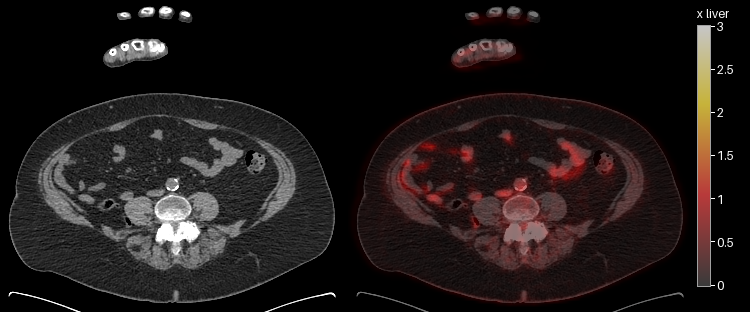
PET/CT with FDG, axial view; left: CT; right: fused PET/CT.
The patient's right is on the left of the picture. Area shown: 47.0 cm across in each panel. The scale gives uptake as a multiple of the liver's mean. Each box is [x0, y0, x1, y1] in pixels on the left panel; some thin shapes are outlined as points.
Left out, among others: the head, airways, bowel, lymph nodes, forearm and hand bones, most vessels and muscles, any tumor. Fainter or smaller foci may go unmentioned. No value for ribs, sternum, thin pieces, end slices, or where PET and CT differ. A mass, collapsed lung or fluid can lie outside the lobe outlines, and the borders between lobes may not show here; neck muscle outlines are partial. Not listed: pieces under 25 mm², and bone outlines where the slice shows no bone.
Abdominal level.
Outlined structures:
Aorta: [166, 179, 177, 190]; mean uptake 0.7 times the liver's
Inferior vena cava: [150, 189, 163, 196]
Left deep back muscles: [182, 232, 224, 267]; mean uptake 0.3 times the liver's
Right deep back muscles: [129, 237, 171, 267]; mean uptake 0.3 times the liver's
Left psoas: [193, 192, 216, 219]; mean uptake 0.2 times the liver's
Right psoas: [126, 197, 152, 224]; mean uptake 0.2 times the liver's
Vertebrae (parts of two levels): [155, 196, 190, 220] and [183, 221, 199, 236] and [156, 224, 168, 240] and [161, 226, 190, 254]; mean uptake 0.4 times the liver's